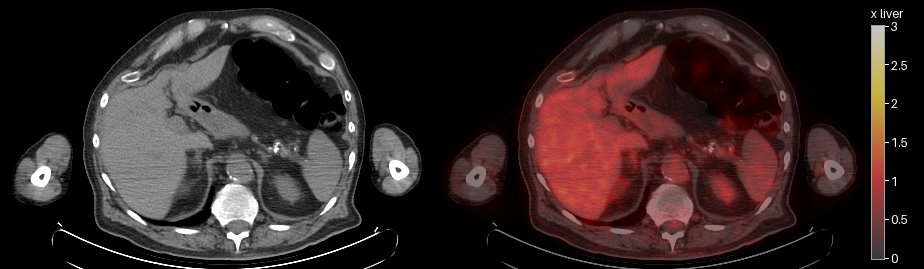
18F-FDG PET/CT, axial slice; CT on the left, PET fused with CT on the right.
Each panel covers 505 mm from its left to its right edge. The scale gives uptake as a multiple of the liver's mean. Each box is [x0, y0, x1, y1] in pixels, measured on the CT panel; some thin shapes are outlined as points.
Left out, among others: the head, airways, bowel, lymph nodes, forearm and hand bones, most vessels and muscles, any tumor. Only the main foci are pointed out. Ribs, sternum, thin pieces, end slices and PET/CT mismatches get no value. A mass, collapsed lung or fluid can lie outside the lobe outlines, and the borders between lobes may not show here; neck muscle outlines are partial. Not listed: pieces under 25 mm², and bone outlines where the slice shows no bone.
Level of the lung bases and upper abdomen.
Outlined structures:
- Left adrenal gland: [257, 150, 269, 162]
- Right adrenal gland: [190, 150, 201, 167]
- Left kidney: [275, 177, 299, 200]
- Liver: [101, 51, 224, 218]; here 1.0 times the whole liver's mean
- Right lower lobe: outline 209,197 209,213 203,221 194,224 178,224 183,220 199,214 208,203
- Spleen: [302, 131, 342, 200]; mean uptake 0.6 times the liver's
- Stomach: [188, 99, 247, 136]; mean uptake 0.6 times the liver's
- Aorta: [225, 156, 253, 182]; mean uptake 0.7 times the liver's
- Inferior vena cava: [187, 142, 201, 149]
- Portal and splenic vein: [169, 115, 187, 131] and [281, 146, 290, 155]
- Left deep back muscles: [243, 231, 300, 251]; mean uptake 0.3 times the liver's
- Right deep back muscles: [166, 233, 232, 251]; mean uptake 0.3 times the liver's
- Left humerus: [389, 160, 408, 179]; mean uptake 0.1 times the liver's
- Right humerus: [31, 166, 50, 186]; mean uptake 0.1 times the liver's
- Vertebra: [215, 188, 256, 224] and [227, 232, 247, 247]
- Right ribs: [122, 73, 137, 81] and [101, 95, 106, 107] and [93, 134, 98, 147] and [102, 173, 113, 189] and [127, 210, 145, 224] and [175, 229, 197, 233]
- Left ribs: [325, 61, 334, 69] and [345, 91, 349, 100] and [349, 122, 353, 131] and [349, 152, 354, 168] and [321, 197, 335, 214] and [270, 225, 289, 230]